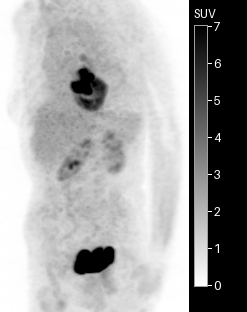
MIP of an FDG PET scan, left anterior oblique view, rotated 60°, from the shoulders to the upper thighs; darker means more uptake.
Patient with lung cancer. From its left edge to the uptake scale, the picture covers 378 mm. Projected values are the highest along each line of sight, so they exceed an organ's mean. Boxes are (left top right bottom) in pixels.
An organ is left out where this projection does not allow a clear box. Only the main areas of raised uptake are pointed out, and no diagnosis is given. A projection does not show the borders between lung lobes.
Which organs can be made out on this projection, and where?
The liver is at (27 94 100 177), projected value about SUV 2.4. The spleen is at (105 106 141 147), projected value about SUV 1.9. Left kidney, (93 124 126 176), peak SUV 4.0 in this picture. The right kidney is at (51 134 95 185), peak SUV 6.0 in this picture. Urinary bladder, (70 245 115 276), peak above SUV 7, the top of the scale.
An area of increased uptake lies in the chest, right of the midline, covering (67 53 96 96); peak above SUV 7, the top of the scale.
Further areas of uptake project over the abdomen or pelvis at (104 245 115 254); peak above SUV 7, the top of the scale.